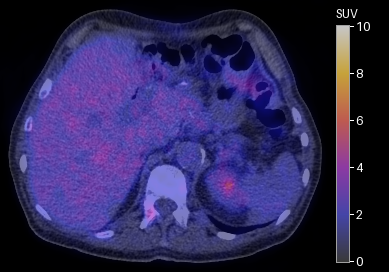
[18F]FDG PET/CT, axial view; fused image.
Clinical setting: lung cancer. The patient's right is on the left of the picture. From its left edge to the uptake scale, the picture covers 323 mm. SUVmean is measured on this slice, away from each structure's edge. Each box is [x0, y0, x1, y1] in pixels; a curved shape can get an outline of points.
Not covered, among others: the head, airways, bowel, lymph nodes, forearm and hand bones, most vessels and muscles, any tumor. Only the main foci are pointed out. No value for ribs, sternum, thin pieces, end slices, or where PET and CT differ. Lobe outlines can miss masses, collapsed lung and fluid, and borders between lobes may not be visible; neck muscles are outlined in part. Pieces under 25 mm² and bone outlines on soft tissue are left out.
Abdominal level.
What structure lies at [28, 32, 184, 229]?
Liver, SUVmean about 2.6.
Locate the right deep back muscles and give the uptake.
At [112, 224, 159, 248]; SUVmean about 1.0.
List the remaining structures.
Aorta: [177, 143, 204, 169]; SUVmean about 1.9, below the liver
Inferior vena cava: [143, 132, 167, 149]; SUVmean about 2.3, similar to the liver
Stomach: [211, 79, 245, 129]; SUVmean about 1.5, below the liver
Left ribs: [292, 107, 301, 122] and [302, 133, 307, 145] and [303, 169, 308, 185] and [277, 210, 288, 223] and [218, 232, 234, 239]
Right adrenal gland: [135, 156, 144, 174]
Left kidney: [208, 170, 237, 206]; SUVmean about 3.1, above the liver
Left adrenal gland: [215, 146, 231, 162]
Left lower lobe: [218, 224, 242, 232]
Left deep back muscles: [171, 223, 222, 251]; SUVmean about 1.0
Right ribs: [40, 79, 50, 97] and [24, 116, 31, 129] and [20, 155, 25, 171] and [35, 204, 50, 219] and [95, 230, 111, 237]
Spleen: [238, 152, 299, 223]; SUVmean about 1.9, below the liver
Vertebra: [141, 164, 188, 226]; SUVmean about 1.9
Increased uptake in or close to the left kidney lies at [223, 180, 232, 191]; peak SUV 5.0 in this picture.